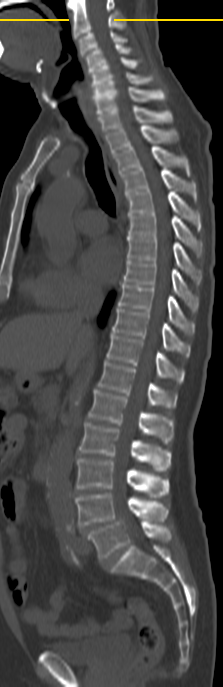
The yellow line on this side view shows where the following axial slice lies.
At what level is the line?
The line runs through the body of C2.
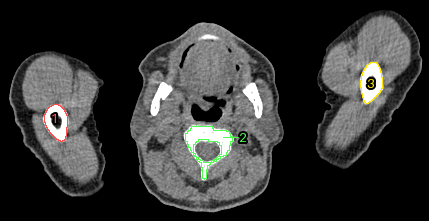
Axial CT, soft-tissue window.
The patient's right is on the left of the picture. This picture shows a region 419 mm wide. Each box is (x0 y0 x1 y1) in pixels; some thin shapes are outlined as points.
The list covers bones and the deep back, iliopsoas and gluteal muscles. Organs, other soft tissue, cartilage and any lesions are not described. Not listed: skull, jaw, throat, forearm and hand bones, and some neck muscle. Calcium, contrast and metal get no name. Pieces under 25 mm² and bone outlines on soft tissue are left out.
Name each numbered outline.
1: right humerus
2: C2
3: left humerus